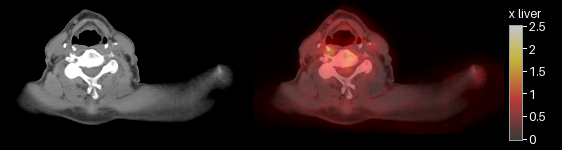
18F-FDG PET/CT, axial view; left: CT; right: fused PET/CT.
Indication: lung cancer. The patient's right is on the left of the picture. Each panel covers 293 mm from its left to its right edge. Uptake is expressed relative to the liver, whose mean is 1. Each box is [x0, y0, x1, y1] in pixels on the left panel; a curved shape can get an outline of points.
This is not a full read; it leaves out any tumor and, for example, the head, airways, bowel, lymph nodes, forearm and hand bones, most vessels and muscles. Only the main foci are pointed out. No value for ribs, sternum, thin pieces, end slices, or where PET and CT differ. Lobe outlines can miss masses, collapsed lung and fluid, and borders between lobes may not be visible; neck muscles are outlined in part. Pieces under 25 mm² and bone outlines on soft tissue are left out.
Middle of the neck.
[{"structure": "cervical vertebrae (parts of two levels)", "location": "[66, 50, 102, 66] and [102, 60, 116, 71] and [66, 63, 81, 72] and outline 66,70 82,73 91,78 106,70 115,70 113,72 103,72 95,81 99,87 93,86 89,92 89,84 81,76 69,77 66,74 and [93, 93, 97, 98]", "uptake": "about 1.1 x liver"}]